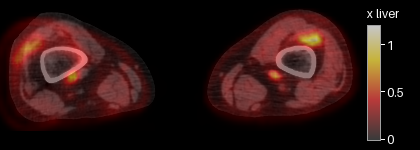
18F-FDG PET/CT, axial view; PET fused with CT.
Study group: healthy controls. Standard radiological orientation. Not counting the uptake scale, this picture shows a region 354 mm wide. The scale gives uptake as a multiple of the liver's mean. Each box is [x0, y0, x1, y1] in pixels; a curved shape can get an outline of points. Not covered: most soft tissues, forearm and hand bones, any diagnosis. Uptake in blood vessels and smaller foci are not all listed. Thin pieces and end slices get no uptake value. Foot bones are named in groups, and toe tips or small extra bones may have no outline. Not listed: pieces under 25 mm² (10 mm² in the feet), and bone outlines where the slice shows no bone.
Thighs.
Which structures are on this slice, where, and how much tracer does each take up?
[{"structure": "left femur", "location": "[276, 46, 315, 77]", "uptake": "mean uptake 0.1 times the liver's"}, {"structure": "right femur", "location": "[40, 46, 86, 82]", "uptake": "mean uptake 0.1 times the liver's"}]
A focus of increased uptake lies in the left thigh, next to the left femur, at [303, 36, 319, 43]; peak uptake 1.0 times the liver's mean. A blood vessel, other physiologic uptake, inflammation or a lesion can look like this.